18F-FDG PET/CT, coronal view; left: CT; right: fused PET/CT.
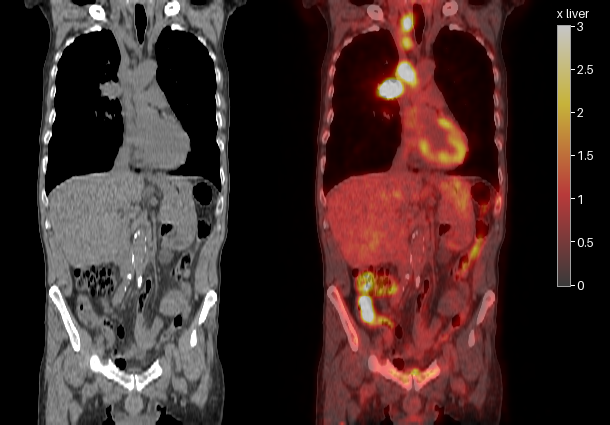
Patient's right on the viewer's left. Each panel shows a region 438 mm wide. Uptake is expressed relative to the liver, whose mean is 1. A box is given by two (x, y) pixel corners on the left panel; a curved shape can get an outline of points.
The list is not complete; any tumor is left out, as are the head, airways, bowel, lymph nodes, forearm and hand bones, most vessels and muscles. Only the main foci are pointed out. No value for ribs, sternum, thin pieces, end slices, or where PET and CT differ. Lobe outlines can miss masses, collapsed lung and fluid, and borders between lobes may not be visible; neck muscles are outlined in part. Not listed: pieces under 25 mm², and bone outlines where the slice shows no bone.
The plane lies in the middle of the trunk.
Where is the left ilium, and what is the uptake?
At (199, 291)-(216, 324) and (190, 331)-(195, 346); mean uptake 0.7 times the liver's.
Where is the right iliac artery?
Outline (133, 266) (134, 271) (131, 280) (126, 284) (120, 302) (117, 305) (113, 305) (112, 300) (118, 290) (119, 284) (132, 271).
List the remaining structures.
Right iliopsoas: outline (73, 322) (77, 322) (79, 327) (89, 334) (91, 340) (94, 341) (95, 347) (95, 352) (92, 352) (86, 359) (83, 369) (83, 383) (80, 383) (79, 386) (72, 386) (71, 383) (67, 383) (65, 380) (65, 375) (68, 372) (80, 372) (82, 368) (81, 341); mean uptake 0.6 times the liver's
Left femoral vein: (173, 375)-(177, 383)
Pulmonary artery: (141, 84)-(166, 108); mean uptake 0.8 times the liver's
Right ilium: outline (53, 284) (61, 294) (63, 305) (68, 312) (73, 327) (77, 331) (79, 349) (74, 349) (72, 346) (61, 312) (50, 296) (49, 291); mean uptake 0.9 times the liver's
Left gluteus minimus: (208, 312)-(211, 318)
Liver: (49, 172)-(143, 268) and (160, 175)-(169, 177); mean uptake on this slice 1.0 times the whole liver's mean
Right clavicle: (89, 6)-(103, 21)
Right upper lobe: (55, 31)-(119, 115); mean uptake 0.3 times the liver's
Urinary bladder: (130, 369)-(139, 374)
Left iliopsoas: (177, 312)-(203, 380); mean uptake 0.4 times the liver's
Left femoral artery: (180, 378)-(185, 386)
Right hip bone: outline (92, 356) (97, 356) (101, 366) (107, 366) (110, 359) (112, 365) (118, 369) (121, 375) (132, 375) (132, 390) (128, 390) (127, 386) (123, 386) (113, 377) (107, 377) (102, 371) (92, 371) (90, 365); mean uptake 1.5 times the liver's
Right thyroid lobe: (126, 3)-(132, 11)
Left external iliac or femoral vein: (165, 347)-(171, 361)
Left common iliac artery: (136, 269)-(141, 286)
Left lower lobe: (169, 147)-(220, 190); mean uptake 0.2 times the liver's
Stomach: (156, 175)-(195, 249); mean uptake 1.2 times the liver's
Pancreas: (159, 203)-(173, 221); mean uptake 0.9 times the liver's
Right middle lobe: (53, 103)-(122, 133); mean uptake 0.3 times the liver's
Right ribs: (89, 25)-(99, 30) and (66, 37)-(72, 46) and (56, 53)-(61, 61) and (52, 66)-(56, 77) and (51, 87)-(55, 96) and (49, 109)-(55, 121) and (45, 131)-(50, 143) and (43, 156)-(47, 171) and (42, 191)-(47, 205)
Myocardium: outline (160, 119) (175, 119) (187, 131) (192, 141) (189, 158) (184, 162) (184, 165) (179, 165) (178, 168) (159, 168) (158, 165) (151, 165) (151, 162) (146, 161) (144, 158) (147, 137) (149, 152) (160, 162) (179, 162) (180, 159) (184, 158) (187, 149) (186, 137) (173, 124) (163, 124); peak uptake 2.3 times the liver's mean
Left ribs: (172, 25)-(182, 30) and (199, 37)-(205, 46) and (210, 53)-(214, 58) and (215, 69)-(219, 80) and (215, 94)-(220, 105) and (216, 112)-(221, 127) and (217, 141)-(222, 152) and (220, 169)-(223, 183) and (217, 197)-(222, 208)
Right external iliac or femoral vein: (97, 344)-(104, 358)
Right gluteus minimus: (54, 306)-(63, 343)
Left external iliac or femoral artery: (169, 344)-(174, 349)
Left upper lobe: (155, 28)-(216, 161); mean uptake 0.2 times the liver's
Left clavicle: (165, 3)-(178, 15)
Right atrium: (122, 116)-(145, 155); mean uptake 1.0 times the liver's
Left pubic bone: (136, 362)-(161, 390); mean uptake 1.4 times the liver's
Right lower lobe: (45, 122)-(122, 193); mean uptake 0.2 times the liver's
Aorta: (133, 59)-(157, 121) and (132, 228)-(146, 268); mean uptake 0.8 times the liver's
Left thyroid lobe: (146, 3)-(153, 18)
Inferior vena cava: (119, 206)-(132, 274) and (112, 147)-(131, 180); mean uptake 0.7 times the liver's
Left ventricle: (147, 122)-(186, 161); mean uptake 1.2 times the liver's
Right femoral artery: (84, 384)-(88, 393)
Right gluteus medius: (50, 322)-(52, 333)
Right external iliac artery: (97, 337)-(102, 343)
An area of increased uptake lies in the chest, right of the midline, next to the right upper lobe and the aorta, covering (97, 59)-(137, 99); peak over 3 x liver, where the scale ends. Increased uptake in the chest, near the midline covers (122, 12)-(136, 49) (peak over 3 x liver, where the scale ends).
Further areas of uptake in the abdomen or pelvis: (81, 272)-(96, 321), (111, 287)-(117, 293), (196, 247)-(198, 252) and (102, 319)-(104, 321); highest among them: peak over 3 x liver, where the scale ends.